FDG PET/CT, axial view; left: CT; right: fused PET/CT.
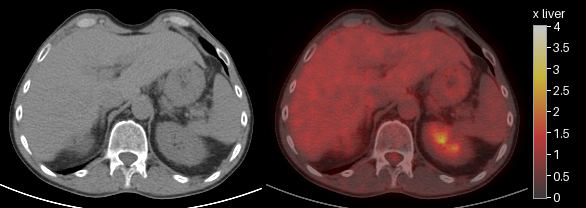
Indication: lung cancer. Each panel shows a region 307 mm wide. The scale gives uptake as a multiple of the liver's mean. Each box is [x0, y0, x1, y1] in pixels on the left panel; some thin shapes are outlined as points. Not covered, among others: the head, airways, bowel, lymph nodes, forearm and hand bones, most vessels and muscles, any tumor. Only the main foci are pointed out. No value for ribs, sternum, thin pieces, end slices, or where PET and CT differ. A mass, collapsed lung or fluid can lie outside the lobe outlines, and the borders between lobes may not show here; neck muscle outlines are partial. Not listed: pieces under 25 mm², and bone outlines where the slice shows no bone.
Abdominal level.
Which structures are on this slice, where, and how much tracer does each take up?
Left adrenal gland: [160, 107, 168, 113]. Right adrenal gland at [96, 108, 108, 126]. The left kidney is at [156, 122, 205, 165], mean uptake 1.4 times the liver's. Right kidney at [77, 139, 93, 152]. The liver is at [23, 27, 200, 159], here 1.0 times the whole liver's mean. The left lower lobe is at [202, 41, 214, 53]. The spleen is at [186, 75, 239, 143], mean uptake 0.7 times the liver's. Stomach [164, 62, 204, 106]: mean uptake 0.9 times the liver's. Aorta [131, 96, 152, 118]: mean uptake 0.7 times the liver's. Inferior vena cava [100, 93, 122, 108]: mean uptake 0.8 times the liver's. Portal and splenic vein at [101, 68, 113, 76]. Left deep back muscles [132, 170, 183, 192]: mean uptake 0.4 times the liver's. Right deep back muscles [72, 167, 122, 190]: mean uptake 0.4 times the liver's. Vertebrae (parts of two levels) [108, 121, 147, 177] and [126, 169, 136, 183]: mean uptake 0.6 times the liver's. Right ribs at [38, 51, 45, 61] and [23, 81, 29, 92] and [16, 106, 21, 119] and [21, 136, 29, 152] and [41, 165, 54, 175] and [74, 170, 86, 176]. Left ribs at [235, 86, 241, 96] and [241, 113, 246, 125] and [231, 145, 240, 159] and [205, 172, 219, 181] and [174, 176, 187, 181].
Increased uptake in or close to the left kidney lies at [171, 135, 179, 143]; peak uptake 2.7 times the liver's mean.